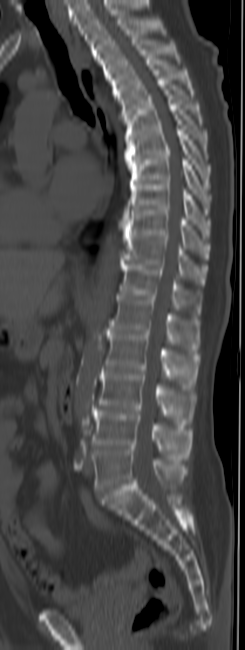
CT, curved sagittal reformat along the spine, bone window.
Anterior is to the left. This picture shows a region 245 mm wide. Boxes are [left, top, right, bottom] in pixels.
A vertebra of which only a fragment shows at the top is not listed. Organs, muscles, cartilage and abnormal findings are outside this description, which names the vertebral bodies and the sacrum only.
Vertebral bodies, top to bottom:
- C7: [68, 0, 83, 10] (cut by the top edge)
- T1: [74, 10, 96, 30]
- T2: [87, 28, 110, 49]
- T3: [98, 48, 123, 71]
- T4: [110, 65, 137, 91]
- T5: [121, 85, 150, 109]
- T6: [128, 108, 160, 134]
- T7: [132, 135, 168, 159]
- T8: [132, 160, 169, 181]
- T9: [134, 185, 169, 209]
- T10: [131, 210, 168, 234]
- T11: [128, 235, 165, 264]
- T12: [122, 265, 160, 295]
- L1: [116, 300, 152, 329]
- L2: [107, 335, 148, 369]
- L3: [101, 375, 143, 406]
- L4: [93, 410, 138, 444]
- L5: [94, 450, 133, 486]
- Sacrum and coccyx: [101, 480, 211, 629]